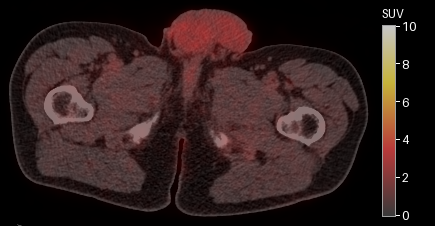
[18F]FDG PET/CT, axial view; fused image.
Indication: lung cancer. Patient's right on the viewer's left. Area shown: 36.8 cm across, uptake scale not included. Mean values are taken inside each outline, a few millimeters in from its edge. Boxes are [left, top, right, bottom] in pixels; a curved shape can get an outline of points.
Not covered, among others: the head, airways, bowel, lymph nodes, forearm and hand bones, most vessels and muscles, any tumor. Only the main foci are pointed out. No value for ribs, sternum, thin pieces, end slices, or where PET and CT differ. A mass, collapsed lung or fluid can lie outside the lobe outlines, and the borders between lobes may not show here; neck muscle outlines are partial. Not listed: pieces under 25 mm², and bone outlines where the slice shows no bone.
Pelvis.
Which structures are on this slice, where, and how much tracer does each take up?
On this slice:
Left gluteus maximus: [213, 153, 316, 200]; SUVmean 0.7
Right gluteus maximus: [38, 135, 142, 189]; SUVmean 0.6
Left ischium: [210, 130, 228, 146]
Right inferior pubic (ischiopubic) ramus and ischium: [129, 115, 157, 142]
Left femur: [277, 106, 324, 144]; SUVmean 0.7
Right femur: [44, 85, 92, 123]; SUVmean 0.8